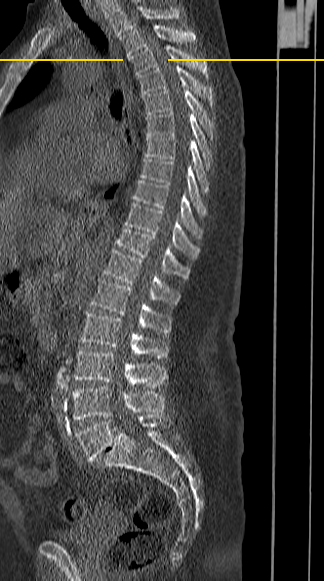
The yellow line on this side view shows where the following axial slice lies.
The line crosses the T3 vertebral body.
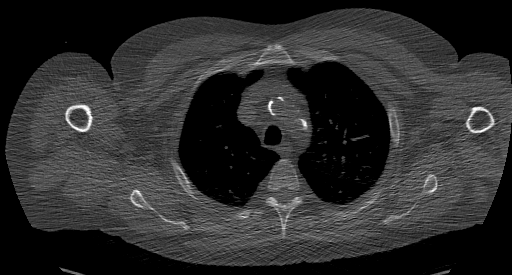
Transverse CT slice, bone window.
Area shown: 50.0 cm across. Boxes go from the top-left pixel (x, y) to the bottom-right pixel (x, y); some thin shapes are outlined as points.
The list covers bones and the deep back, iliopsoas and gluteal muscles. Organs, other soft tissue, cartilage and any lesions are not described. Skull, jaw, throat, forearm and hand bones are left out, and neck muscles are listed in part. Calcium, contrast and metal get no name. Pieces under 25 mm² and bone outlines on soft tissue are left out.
[{"structure": "T3", "location": "(268, 163) to (298, 190) and outline (267, 200) (272, 200) (281, 205) (293, 200) (299, 200) (300, 203) (290, 211) (282, 228) (279, 213) (267, 203)"}, {"structure": "left rib 3", "location": "(389, 109) to (398, 147)"}, {"structure": "left rib 4", "location": "(335, 212) to (348, 217)"}, {"structure": "right rib 2", "location": "(194, 68) to (217, 87)"}, {"structure": "right rib 3", "location": "(173, 163) to (197, 199)"}, {"structure": "right rib 4", "location": "(238, 209) to (250, 218)"}, {"structure": "sternum", "location": "(250, 44) to (294, 68)"}, {"structure": "left humerus", "location": "(465, 106) to (494, 133)"}, {"structure": "right humerus", "location": "(64, 104) to (93, 132)"}, {"structure": "left scapula", "location": "(418, 173) to (437, 197) and (384, 211) to (409, 223)"}, {"structure": "right scapula", "location": "outline (134, 189) (138, 189) (150, 206) (164, 218) (176, 222) (182, 221) (188, 227) (184, 229) (164, 221) (151, 209) (135, 206) (129, 198)"}, {"structure": "left paraspinal muscles", "location": "(291, 209) to (319, 234)"}, {"structure": "right paraspinal muscles", "location": "(248, 209) to (279, 234)"}]